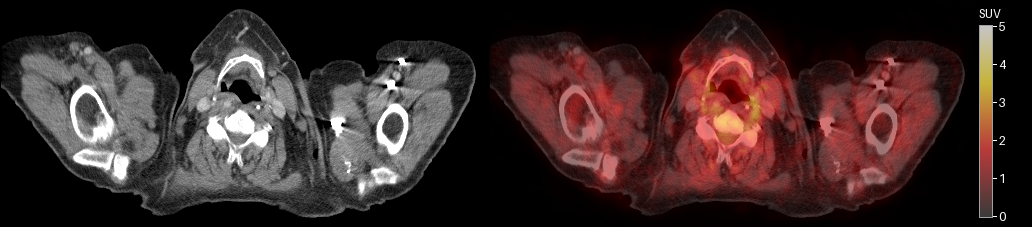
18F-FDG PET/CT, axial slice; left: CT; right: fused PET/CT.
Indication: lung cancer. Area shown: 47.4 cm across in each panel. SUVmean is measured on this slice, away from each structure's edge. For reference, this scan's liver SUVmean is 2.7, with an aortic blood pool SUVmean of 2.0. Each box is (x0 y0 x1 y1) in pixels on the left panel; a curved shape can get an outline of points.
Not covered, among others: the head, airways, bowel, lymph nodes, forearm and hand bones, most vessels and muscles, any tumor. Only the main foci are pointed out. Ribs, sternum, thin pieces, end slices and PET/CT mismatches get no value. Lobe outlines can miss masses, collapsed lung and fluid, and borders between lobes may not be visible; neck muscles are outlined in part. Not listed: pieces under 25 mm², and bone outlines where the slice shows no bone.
Level of the middle cervical spine.
[{"structure": "left clavicle", "location": "(359 182 364 192)"}, {"structure": "right clavicle", "location": "(113 154 129 178)", "uptake": "SUVmean 1.2"}, {"structure": "left humerus", "location": "(377 103 407 154)", "uptake": "SUVmean 0.9"}, {"structure": "right humerus", "location": "(70 85 114 146)", "uptake": "SUVmean 1.1"}, {"structure": "left scapula", "location": "(371 168 397 184)"}, {"structure": "right scapula", "location": "(74 144 116 168)", "uptake": "SUVmean 0.8"}, {"structure": "cervical vertebrae (parts of two levels)", "location": "(226 112 253 132) and (208 118 227 137) and (244 125 270 144) and (228 149 242 165)", "uptake": "SUVmean 2.7"}]